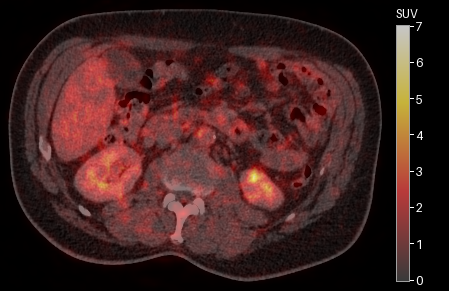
FDG PET/CT, axial view; fused image.
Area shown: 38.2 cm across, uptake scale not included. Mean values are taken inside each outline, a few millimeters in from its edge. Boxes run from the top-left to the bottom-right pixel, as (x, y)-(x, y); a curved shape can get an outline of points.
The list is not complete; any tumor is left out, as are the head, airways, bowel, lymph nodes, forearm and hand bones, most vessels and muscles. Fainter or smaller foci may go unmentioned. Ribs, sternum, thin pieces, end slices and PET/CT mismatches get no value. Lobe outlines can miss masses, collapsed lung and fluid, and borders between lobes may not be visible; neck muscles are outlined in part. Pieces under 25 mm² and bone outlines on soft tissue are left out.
The slice passes through the abdomen.
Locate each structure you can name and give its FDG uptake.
The gallbladder is at (101, 49)-(141, 86), SUVmean 0.9. Left kidney (241, 169)-(283, 208): SUVmean 2.8. Right kidney (75, 146)-(141, 202): SUVmean 2.4. Liver (51, 58)-(115, 160): SUVmean 2.0. The pancreas is at (179, 107)-(198, 114). Aorta (196, 127)-(215, 145): SUVmean 1.7. Inferior vena cava (156, 123)-(181, 143): SUVmean 1.1. Left deep back muscles, (185, 211)-(249, 255), SUVmean 0.8. Right deep back muscles, (109, 205)-(173, 243), SUVmean 1.1. Left psoas (216, 167)-(238, 202): SUVmean 0.9. Right psoas, (142, 160)-(158, 193), SUVmean 0.9. The vertebrae (parts of two levels) are at (162, 193)-(174, 206) and (195, 198)-(204, 212) and outline (170, 203) (178, 203) (182, 207) (197, 207) (197, 212) (188, 214) (181, 224) (181, 240) (172, 239) (178, 218) (176, 213) (168, 208). The right ribs are at (39, 136)-(50, 158) and (79, 206)-(89, 214).
Increased uptake in or close to the left kidney lies at (250, 171)-(258, 181); peak SUV 5.9 in this picture.